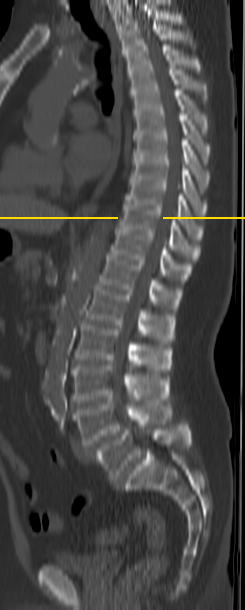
The yellow line on this side view shows where the following axial slice lies.
The slice is at T10.
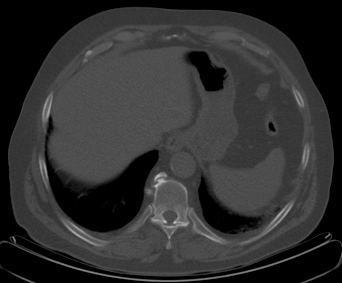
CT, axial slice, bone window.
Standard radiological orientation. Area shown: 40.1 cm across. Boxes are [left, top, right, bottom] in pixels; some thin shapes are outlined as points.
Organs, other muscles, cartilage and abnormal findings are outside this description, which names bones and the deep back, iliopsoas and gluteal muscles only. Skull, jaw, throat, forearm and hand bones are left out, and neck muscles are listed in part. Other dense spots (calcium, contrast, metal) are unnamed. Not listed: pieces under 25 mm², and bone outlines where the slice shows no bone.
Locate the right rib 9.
Outline 63,221 70,222 95,239 108,242 101,246 94,245 69,230.
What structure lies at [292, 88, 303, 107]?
Left rib 7.
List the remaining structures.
Left paraspinal muscles: [174, 231, 216, 257]
Left rib 10: outline 190,208 208,230 222,239 221,242 211,239 195,229 188,215
Right rib 10: [142, 205, 152, 221]
Left rib 8: [302, 144, 309, 168]
T10: [151, 178, 188, 225]
Right rib 8: [39, 159, 48, 188]
Part of T9: [155, 222, 182, 238]
Right paraspinal muscles: [116, 229, 163, 256]
Left rib 9: outline 290,202 292,202 292,205 287,213 269,231 249,243 240,244 260,234
Right rib 7: [42, 93, 52, 124]
Part of T8: [167, 242, 170, 248]